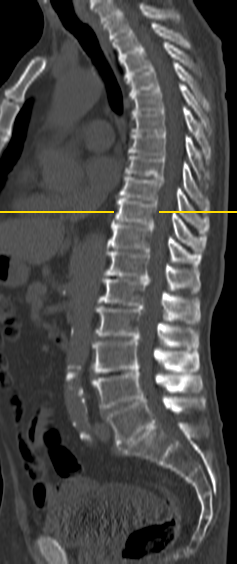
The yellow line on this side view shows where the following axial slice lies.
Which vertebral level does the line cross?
The slice is at T10.
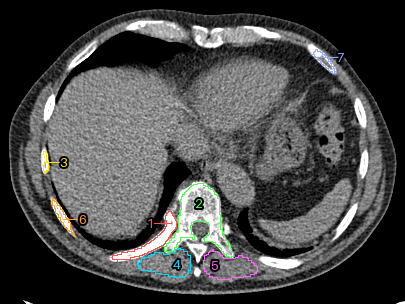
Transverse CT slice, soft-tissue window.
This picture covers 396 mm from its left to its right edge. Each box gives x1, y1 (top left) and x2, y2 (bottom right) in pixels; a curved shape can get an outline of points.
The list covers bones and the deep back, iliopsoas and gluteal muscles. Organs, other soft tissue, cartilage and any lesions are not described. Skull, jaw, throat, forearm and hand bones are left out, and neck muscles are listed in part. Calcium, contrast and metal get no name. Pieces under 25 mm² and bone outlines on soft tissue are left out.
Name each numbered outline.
1: right 10th rib
2: T10 vertebra
3: right 8th rib
4: right deep back muscles
5: left deep back muscles
6: right 9th rib
7: left 6th rib
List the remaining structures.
Part of T8: x1=195 y1=268 x2=199 y2=274
Part of T9: x1=188 y1=243 x2=207 y2=261
Left 7th rib: x1=355 y1=100 x2=365 y2=127
Left 8th rib: x1=360 y1=151 x2=367 y2=177
Left 9th rib: x1=332 y1=205 x2=356 y2=239
Left 10th rib: x1=260 y1=257 x2=297 y2=267 and x1=224 y1=224 x2=229 y2=234
Right 6th rib: x1=69 y1=44 x2=94 y2=68
Right 7th rib: x1=44 y1=95 x2=53 y2=120
Sternum: x1=203 y1=29 x2=211 y2=36